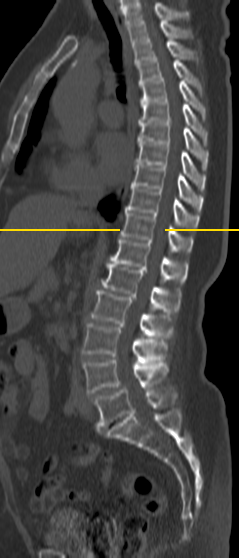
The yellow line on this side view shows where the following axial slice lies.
The line runs through the body of T11.
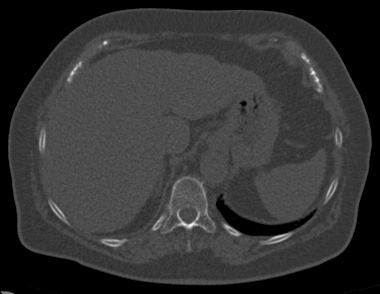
Axial CT, bone window.
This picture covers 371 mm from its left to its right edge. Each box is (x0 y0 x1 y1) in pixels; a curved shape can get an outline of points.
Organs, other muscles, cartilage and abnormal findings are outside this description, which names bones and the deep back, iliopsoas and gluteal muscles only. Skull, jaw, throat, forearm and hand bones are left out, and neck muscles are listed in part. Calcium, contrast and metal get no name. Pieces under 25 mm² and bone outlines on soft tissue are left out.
| Structure | Location |
|---|---|
| T11 vertebra | (161 177 214 233) |
| left 7th rib | (315 78 322 92) |
| left 8th rib | (335 128 342 144) |
| left 9th rib | (324 177 337 202) |
| left 10th rib | (261 231 293 244) |
| left 11th rib | (224 224 242 236) |
| right 7th rib | (67 67 77 81) |
| right 8th rib | (40 127 45 150) |
| right 9th rib | (47 197 68 223) |
| right 10th rib | (100 239 125 246) |
| right 11th rib | (150 215 166 230) |
| left deep back muscles | (194 233 246 258) |
| right deep back muscles | (127 233 183 259) |